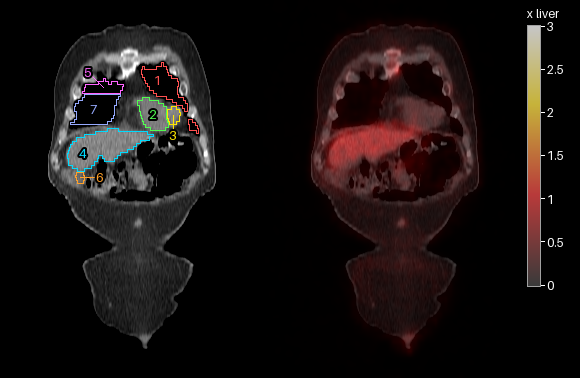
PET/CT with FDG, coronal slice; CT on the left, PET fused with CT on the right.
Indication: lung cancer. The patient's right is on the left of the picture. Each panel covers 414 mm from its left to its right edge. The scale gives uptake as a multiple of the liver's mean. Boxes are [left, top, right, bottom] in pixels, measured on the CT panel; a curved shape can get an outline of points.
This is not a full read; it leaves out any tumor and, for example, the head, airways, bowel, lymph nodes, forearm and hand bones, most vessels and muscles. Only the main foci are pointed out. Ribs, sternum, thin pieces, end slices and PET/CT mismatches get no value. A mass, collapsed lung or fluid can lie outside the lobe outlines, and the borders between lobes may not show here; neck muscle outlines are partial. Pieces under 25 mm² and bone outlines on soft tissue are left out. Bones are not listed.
The plane lies in the front part of the trunk.
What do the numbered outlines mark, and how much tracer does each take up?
1: upper lobe of the left lung, about 0.1 x liver
2: right ventricle, about 0.4 x liver
3: heart muscle
4: liver, mean uptake on this slice 0.9 times the whole liver's mean
5: upper lobe of the right lung
6: gallbladder
7: middle lobe of the right lung, about 0.1 x liver
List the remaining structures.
Stomach with its contents: [135, 137, 157, 158]; about 0.3 x liver